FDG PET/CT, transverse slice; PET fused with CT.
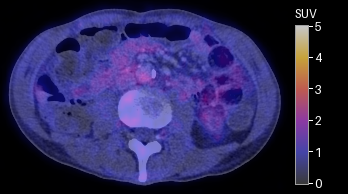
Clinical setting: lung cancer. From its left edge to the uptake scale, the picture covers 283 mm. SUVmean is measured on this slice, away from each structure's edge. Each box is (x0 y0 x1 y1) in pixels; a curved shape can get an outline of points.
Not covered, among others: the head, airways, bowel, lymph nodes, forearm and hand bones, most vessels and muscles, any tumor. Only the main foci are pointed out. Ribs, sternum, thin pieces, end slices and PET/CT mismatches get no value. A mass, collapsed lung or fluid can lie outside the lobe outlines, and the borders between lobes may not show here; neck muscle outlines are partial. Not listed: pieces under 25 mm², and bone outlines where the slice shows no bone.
The slice passes through the abdomen.
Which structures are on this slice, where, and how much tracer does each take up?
[{"structure": "liver", "location": "(39 91 43 101)"}, {"structure": "aorta", "location": "(136 65 155 81)", "uptake": "SUVmean 1.6"}, {"structure": "inferior vena cava", "location": "(116 73 134 89)", "uptake": "SUVmean 1.5"}, {"structure": "left deep back muscles", "location": "(150 147 214 179)", "uptake": "SUVmean 0.7"}, {"structure": "right deep back muscles", "location": "(73 147 137 178)", "uptake": "SUVmean 0.6"}, {"structure": "left psoas", "location": "(171 90 192 138)", "uptake": "SUVmean 0.9"}, {"structure": "right psoas", "location": "(91 91 117 133)", "uptake": "SUVmean 0.9"}, {"structure": "vertebra", "location": "(118 91 169 127) and outline 131,139 137,140 144,147 151,142 160,145 160,150 150,153 144,162 144,181 139,179 138,154 128,146", "uptake": "SUVmean 1.1"}]